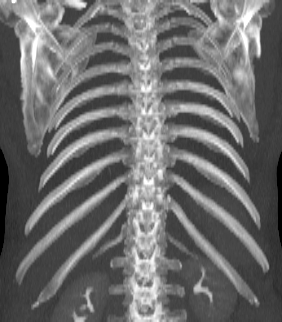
CT, coronal projection of the back half of the rib cage (maximum intensity).
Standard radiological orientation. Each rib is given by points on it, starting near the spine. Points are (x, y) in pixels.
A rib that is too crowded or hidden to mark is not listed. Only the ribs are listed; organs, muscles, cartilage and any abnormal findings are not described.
Right 1st rib: (90, 8)
Right 3rd rib: (110, 27) (89, 30)
Right 4th rib: (113, 46) (93, 52)
Right 5th rib: (115, 66) (95, 71) (74, 85)
Right 6th rib: (116, 88) (95, 92) (75, 102)
Right 7th rib: (117, 110) (96, 114) (76, 123)
Right 8th rib: (118, 133) (98, 137) (77, 148)
Right 9th rib: (119, 155) (98, 167) (77, 179)
Right 10th rib: (119, 181) (97, 198) (76, 214)
Right 11th rib: (117, 211) (95, 237) (74, 258)
Right 12th rib: (116, 240) (95, 255)
Left 1st rib: (189, 12)
Left 2nd rib: (209, 22)
Left 3rd rib: (168, 24) (189, 21)
Left 4th rib: (170, 41) (190, 42)
Left 5th rib: (172, 62) (194, 62)
Left 6th rib: (174, 85) (195, 86) (216, 95)
Left 7th rib: (175, 108) (196, 108) (217, 118)
Left 8th rib: (176, 130) (198, 134) (219, 144)
Left 9th rib: (177, 154) (198, 164) (219, 176)
Left 10th rib: (177, 180) (197, 196) (217, 211)
Left 11th rib: (176, 208) (196, 235) (216, 257)
Left 12th rib: (174, 241) (195, 256)